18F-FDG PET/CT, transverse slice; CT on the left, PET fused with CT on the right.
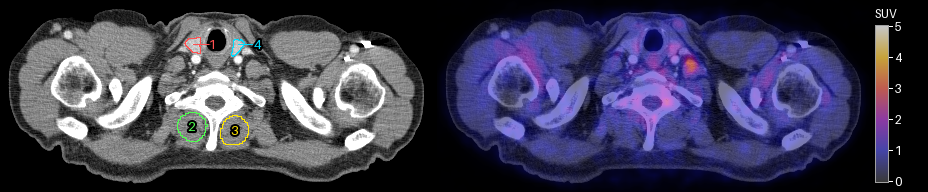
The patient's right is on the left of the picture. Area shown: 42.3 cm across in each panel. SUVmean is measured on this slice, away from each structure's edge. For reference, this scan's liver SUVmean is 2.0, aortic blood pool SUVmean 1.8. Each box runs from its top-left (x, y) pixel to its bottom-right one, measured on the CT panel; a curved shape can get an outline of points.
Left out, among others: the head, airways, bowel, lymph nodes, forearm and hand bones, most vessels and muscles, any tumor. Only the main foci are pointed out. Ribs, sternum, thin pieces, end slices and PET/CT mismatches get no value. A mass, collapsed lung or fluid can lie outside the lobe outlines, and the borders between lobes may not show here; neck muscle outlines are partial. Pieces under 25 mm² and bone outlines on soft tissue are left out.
Lower neck and top of the chest.
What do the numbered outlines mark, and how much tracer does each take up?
1: right thyroid lobe
2: right deep back muscles, SUVmean about 0.9
3: left deep back muscles, SUVmean about 0.7
4: left thyroid lobe
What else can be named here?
Left clavicle: outline (285, 83) (294, 88) (314, 111) (339, 121) (334, 124) (331, 134) (322, 134) (300, 121) (284, 97) (282, 88); SUVmean about 1.0
Right clavicle: (94, 78) to (150, 129); SUVmean about 0.9
Left humerus: (335, 62) to (384, 118); SUVmean about 0.6
Right humerus: (51, 56) to (101, 108); SUVmean about 0.7
Left scapula: (345, 128) to (373, 149) and (314, 89) to (323, 113); SUVmean about 0.8
Right scapula: (58, 116) to (86, 138) and (110, 80) to (122, 108); SUVmean about 1.1
Vertebrae (parts of two levels): (198, 72) to (228, 80) and outline (209, 85) (225, 85) (242, 102) (241, 107) (225, 115) (217, 125) (213, 149) (206, 148) (211, 134) (208, 118) (194, 107) (180, 109) (175, 106) (178, 101) (193, 96) (197, 88); SUVmean about 1.7
Right rib: (165, 93) to (179, 103)
Left rib: (234, 85) to (265, 106)
Focal uptake in the lower neck, left of the midline, at (250, 60) to (257, 69): peak SUV 3.1 in this picture.